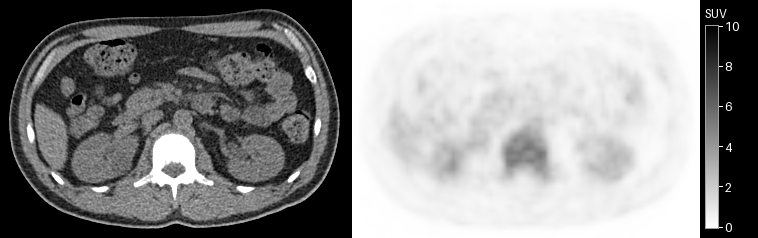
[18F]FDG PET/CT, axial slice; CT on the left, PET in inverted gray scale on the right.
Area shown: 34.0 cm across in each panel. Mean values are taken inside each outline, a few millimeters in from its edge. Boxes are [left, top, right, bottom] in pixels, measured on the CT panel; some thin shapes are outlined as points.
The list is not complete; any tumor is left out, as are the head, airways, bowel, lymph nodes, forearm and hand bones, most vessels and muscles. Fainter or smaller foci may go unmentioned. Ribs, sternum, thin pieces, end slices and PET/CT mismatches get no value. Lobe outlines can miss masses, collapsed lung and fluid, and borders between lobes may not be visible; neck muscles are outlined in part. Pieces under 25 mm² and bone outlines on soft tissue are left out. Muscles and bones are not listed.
The slice passes through the abdomen.
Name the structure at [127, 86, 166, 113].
Pancreas, mean SUV 1.8.
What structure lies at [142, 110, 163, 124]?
IVC.
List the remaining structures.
Aorta: [173, 110, 192, 127]; mean SUV 2.0
Left kidney: [228, 134, 284, 181]; mean SUV 2.2
Liver: [34, 105, 67, 169]; mean SUV 1.9
Right kidney: [71, 133, 138, 181]; mean SUV 2.3